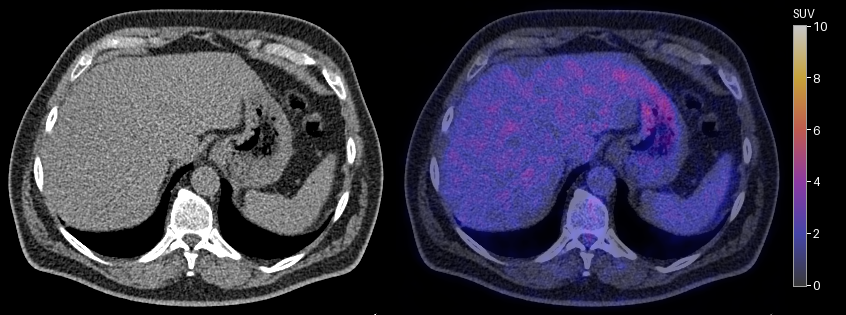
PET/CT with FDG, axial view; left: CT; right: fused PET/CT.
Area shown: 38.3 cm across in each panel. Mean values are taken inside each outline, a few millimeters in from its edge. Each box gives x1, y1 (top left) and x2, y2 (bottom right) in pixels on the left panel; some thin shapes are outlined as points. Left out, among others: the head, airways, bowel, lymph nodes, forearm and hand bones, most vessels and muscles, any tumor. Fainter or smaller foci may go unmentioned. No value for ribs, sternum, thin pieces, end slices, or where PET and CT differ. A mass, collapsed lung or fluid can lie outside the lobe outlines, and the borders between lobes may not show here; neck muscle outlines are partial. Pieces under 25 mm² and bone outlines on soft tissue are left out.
Lower chest and upper abdomen.
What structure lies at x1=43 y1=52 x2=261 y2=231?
Liver, SUVmean 2.2.
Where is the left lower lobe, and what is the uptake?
Outline 223,179 229,184 230,205 246,223 257,229 283,238 299,238 324,228 307,245 284,257 265,259 239,251 225,239 220,226; SUVmean 0.3.
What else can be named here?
Right lower lobe: outline 180,170 181,174 169,190 161,235 141,254 129,257 102,254 80,242 69,231 112,233 141,226 153,217; SUVmean 0.4
Left deep back muscles: x1=196 y1=255 x2=249 y2=283; SUVmean 0.8
Right ribs: x1=71 y1=56 x2=88 y2=77 and x1=46 y1=106 x2=56 y2=129 and x1=34 y1=156 x2=41 y2=188 and x1=60 y1=227 x2=99 y2=260 and outline 168,230 172,233 173,238 163,252 153,259 139,262 142,256 162,241
Aorta: x1=191 y1=166 x2=219 y2=194; SUVmean 1.6
Inferior vena cava: x1=170 y1=149 x2=179 y2=157
Left ribs: x1=329 y1=78 x2=344 y2=97 and x1=348 y1=136 x2=355 y2=162 and x1=336 y1=192 x2=349 y2=219 and outline 214,229 223,241 241,256 239,259 221,253 210,238 and x1=260 y1=253 x2=304 y2=271
Stomach: x1=213 y1=84 x2=292 y2=186; SUVmean 2.3; within 1 cm of its outline or inside it: peak SUV 4.6 in this picture
Right deep back muscles: x1=128 y1=253 x2=184 y2=283; SUVmean 0.9
Spleen: x1=245 y1=153 x2=335 y2=234; SUVmean 1.9
Vertebrae (parts of two levels): x1=166 y1=193 x2=222 y2=255 and x1=185 y1=253 x2=196 y2=268; SUVmean 1.9